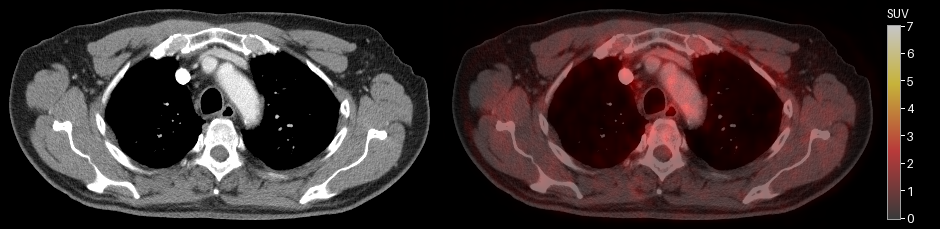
PET/CT with FDG, transverse slice; CT on the left, PET fused with CT on the right.
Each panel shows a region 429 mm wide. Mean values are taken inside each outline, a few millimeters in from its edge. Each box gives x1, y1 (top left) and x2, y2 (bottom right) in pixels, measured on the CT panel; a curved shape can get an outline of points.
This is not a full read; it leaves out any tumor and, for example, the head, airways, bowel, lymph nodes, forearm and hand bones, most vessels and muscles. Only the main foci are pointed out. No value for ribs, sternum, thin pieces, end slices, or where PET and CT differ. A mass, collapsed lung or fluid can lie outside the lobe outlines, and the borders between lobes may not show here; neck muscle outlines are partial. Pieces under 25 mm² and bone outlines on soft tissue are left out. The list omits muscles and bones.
Thoracic level.
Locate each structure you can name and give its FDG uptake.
Anatomy and uptake:
Left upper lobe: x1=243 y1=53 x2=339 y2=167; SUVmean about 0.5
Right upper lobe: x1=106 y1=58 x2=203 y2=167; SUVmean about 0.5
Aorta: x1=221 y1=68 x2=257 y2=118; SUVmean about 1.7